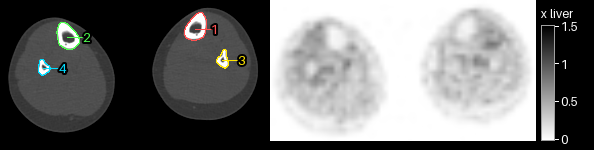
18F-FDG PET/CT, axial view (bone window); CT on the left, PET in inverted gray scale on the right.
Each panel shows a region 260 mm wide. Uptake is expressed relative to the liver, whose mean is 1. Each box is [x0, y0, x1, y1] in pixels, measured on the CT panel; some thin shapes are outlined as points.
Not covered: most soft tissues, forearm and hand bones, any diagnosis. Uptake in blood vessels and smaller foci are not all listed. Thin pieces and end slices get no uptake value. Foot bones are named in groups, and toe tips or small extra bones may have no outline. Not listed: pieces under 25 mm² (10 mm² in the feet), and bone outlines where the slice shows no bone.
Lower legs.
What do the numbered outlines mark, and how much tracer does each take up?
1: left tibia, mean uptake 0.1 times the liver's
2: right tibia, mean uptake 0.1 times the liver's
3: left fibula
4: right fibula